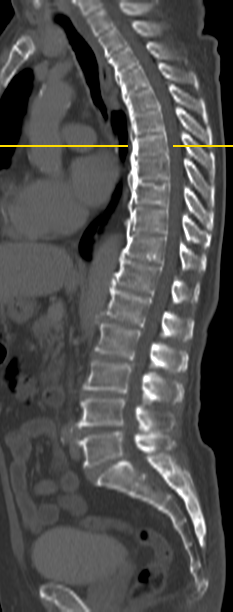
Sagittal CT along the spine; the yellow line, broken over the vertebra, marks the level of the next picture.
Level: T7.
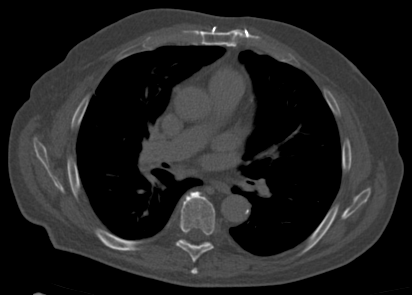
Transverse CT slice, bone window.
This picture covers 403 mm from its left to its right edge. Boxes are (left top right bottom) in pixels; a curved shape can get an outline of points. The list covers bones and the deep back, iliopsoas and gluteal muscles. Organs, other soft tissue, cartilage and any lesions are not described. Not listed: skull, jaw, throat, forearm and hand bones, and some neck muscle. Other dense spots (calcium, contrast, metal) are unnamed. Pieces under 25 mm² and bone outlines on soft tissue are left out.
The T7 vertebra is at (180 192 214 235) and (175 239 213 260). The left 4th rib is at (283 53 293 61). The left 5th rib is at (325 90 340 115). Left 6th rib: (343 139 350 172). Left 7th rib at outline 335,205 337,205 336,214 324,234 307,251 297,255 306,248 309,238. The right 4th rib is at (117 44 146 58). Right 5th rib at (71 96 88 129). Right 6th rib at (67 158 79 200). Right 7th rib at (97 229 139 249). The sternum is at (198 29 239 46). Left scapula: outline 367,188 369,189 367,199 352,213 342,218 343,213 351,205 354,198. Right scapula: outline 35,138 44,146 49,168 62,186 62,191 55,185 36,155 33,143. Left deep back muscles: (200 253 242 274). Right deep back muscles: (147 250 188 269).